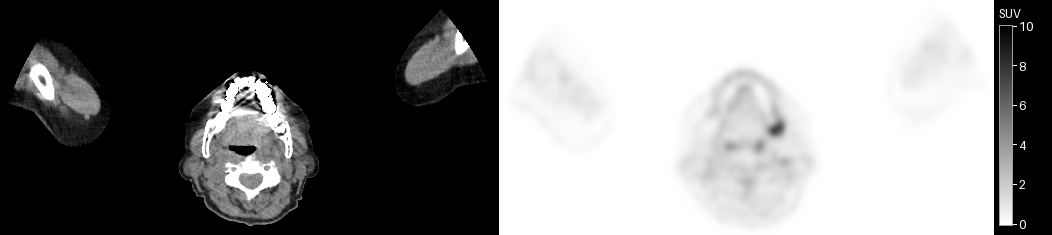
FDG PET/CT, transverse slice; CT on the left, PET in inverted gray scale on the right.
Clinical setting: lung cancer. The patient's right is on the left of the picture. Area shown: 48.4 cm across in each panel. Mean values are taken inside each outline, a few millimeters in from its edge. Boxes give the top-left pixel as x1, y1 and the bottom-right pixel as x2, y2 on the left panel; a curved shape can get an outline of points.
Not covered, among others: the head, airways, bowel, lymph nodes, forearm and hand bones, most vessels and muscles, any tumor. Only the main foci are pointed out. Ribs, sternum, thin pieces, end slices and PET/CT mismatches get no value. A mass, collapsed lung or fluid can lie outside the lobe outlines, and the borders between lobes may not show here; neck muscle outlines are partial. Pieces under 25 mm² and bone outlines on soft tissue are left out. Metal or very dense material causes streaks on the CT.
Level of the upper cervical spine.
| Structure | Location | Uptake |
|---|---|---|
| left humerus | x1=456 y1=36 x2=466 y2=53 | - |
| right humerus | x1=30 y1=63 x2=53 y2=99 | SUVmean 0.8 |
| cervical vertebra | x1=225 y1=162 x2=278 y2=199 | SUVmean 1.5 |
There is a focus of increased uptake at the level of the upper neck, left of the midline, in front of the spine (peak SUV 7.4 in this picture), at x1=268 y1=118 x2=285 y2=137. There is a focus of increased uptake at the level of the upper neck, near the midline, in front of the spine (peak SUV 4.2 in this picture), at x1=256 y1=141 x2=264 y2=150. A focus of increased uptake lies at the level of the upper neck, right of the midline, in front of the spine, at x1=228 y1=144 x2=234 y2=149; peak SUV 3.8 in this picture.